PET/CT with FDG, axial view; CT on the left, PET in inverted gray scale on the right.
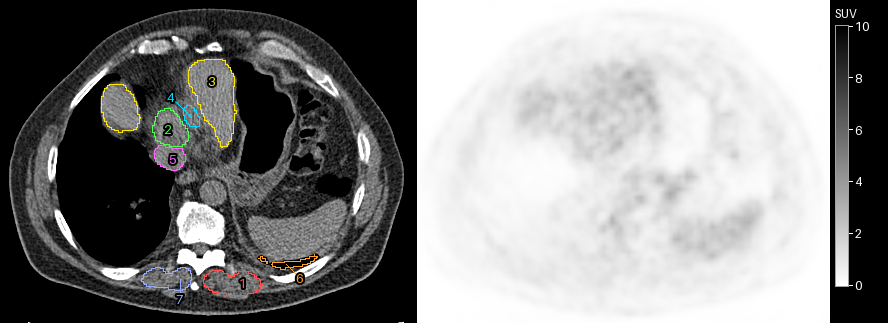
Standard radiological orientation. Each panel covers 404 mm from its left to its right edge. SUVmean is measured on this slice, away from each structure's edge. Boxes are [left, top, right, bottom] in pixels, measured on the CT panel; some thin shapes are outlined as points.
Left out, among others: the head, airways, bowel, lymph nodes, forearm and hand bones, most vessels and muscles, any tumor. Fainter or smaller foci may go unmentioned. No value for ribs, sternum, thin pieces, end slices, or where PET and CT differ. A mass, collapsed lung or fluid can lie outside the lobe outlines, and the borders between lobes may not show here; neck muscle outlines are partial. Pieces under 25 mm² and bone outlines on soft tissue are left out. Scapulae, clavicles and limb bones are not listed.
Level of the lung bases and upper abdomen.
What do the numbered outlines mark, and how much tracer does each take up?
1: left deep back muscles, SUVmean 0.7
2: right atrium, SUVmean 1.7
3: liver, SUVmean 2.0
4: right ventricle
5: inferior vena cava, SUVmean 1.2
6: left lower lobe
7: right deep back muscles, SUVmean 0.8
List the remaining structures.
Right lower lobe: [57, 121, 173, 264]; SUVmean 0.4
Right middle lobe: outline 111,74 117,78 103,85 97,99 99,120 79,135 64,138 75,108 103,77 and [138, 96, 143, 106]; SUVmean 0.6
Spleen: [248, 199, 345, 260]; SUVmean 1.9
Stomach: [228, 57, 297, 206]; SUVmean 0.8
Aorta: [200, 181, 227, 206]; SUVmean 1.6
Vertebrae (parts of two levels): [178, 204, 223, 245] and [176, 252, 224, 274] and [229, 265, 235, 275] and [192, 282, 197, 289]; SUVmean 1.4
Right ribs: [69, 71, 103, 109] and [49, 148, 56, 181] and [55, 211, 76, 247] and [103, 268, 137, 278]
Left ribs: [315, 76, 339, 96] and [358, 133, 368, 163] and [354, 187, 362, 213] and outline 323,258 327,258 324,264 305,277 291,281 278,281 271,277 294,273